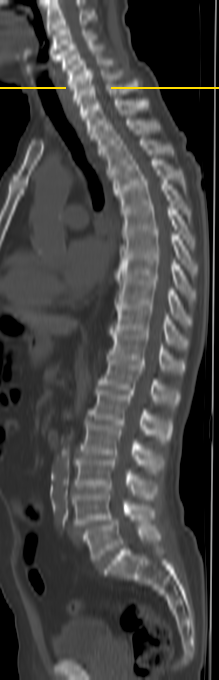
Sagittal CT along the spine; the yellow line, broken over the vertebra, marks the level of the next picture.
The line runs through the body of C6.
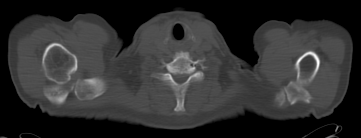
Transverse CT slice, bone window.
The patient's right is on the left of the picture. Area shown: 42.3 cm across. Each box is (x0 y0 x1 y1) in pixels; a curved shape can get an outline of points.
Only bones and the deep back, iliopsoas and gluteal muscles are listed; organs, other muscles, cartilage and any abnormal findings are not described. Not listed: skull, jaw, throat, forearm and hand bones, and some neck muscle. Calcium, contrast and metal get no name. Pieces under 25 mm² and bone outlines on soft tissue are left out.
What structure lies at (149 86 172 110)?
Right deep back muscles (part).
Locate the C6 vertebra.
At (161 56 205 73) and (194 78 202 80).
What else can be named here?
Right clavicle: (75 77 105 98)
Left clavicle: (276 90 285 104)
Left scapula: (284 81 310 103)
Part of C7: outline 167,68 171,71 169,73 172,79 180,85 197,72 203,74 187,86 182,111 175,110 177,100 173,89 151,76 153,73 169,73
Left humerus: (294 51 319 87)
Left deep back muscles (part): (186 86 206 109)
Right humerus: (42 43 77 85)
Right scapula: (45 80 76 104)